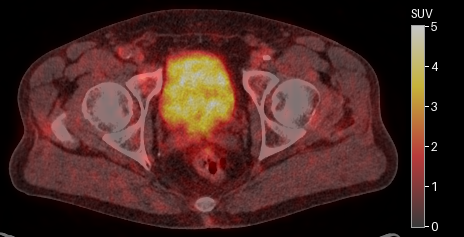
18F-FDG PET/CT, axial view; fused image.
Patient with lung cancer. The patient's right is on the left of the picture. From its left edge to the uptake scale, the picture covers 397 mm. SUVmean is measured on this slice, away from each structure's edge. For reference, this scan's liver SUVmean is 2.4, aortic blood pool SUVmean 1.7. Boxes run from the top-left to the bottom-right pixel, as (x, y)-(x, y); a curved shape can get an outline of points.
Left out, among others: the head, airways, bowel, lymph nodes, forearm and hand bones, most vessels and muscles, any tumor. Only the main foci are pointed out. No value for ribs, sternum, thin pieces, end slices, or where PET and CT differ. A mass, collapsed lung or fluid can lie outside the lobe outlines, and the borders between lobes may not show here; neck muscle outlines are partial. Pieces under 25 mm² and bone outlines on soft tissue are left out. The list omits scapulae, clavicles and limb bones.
Pelvic level.
Structures:
- Left iliac or femoral artery: (263, 49)-(274, 60)
- Right iliac or femoral artery: (120, 47)-(131, 57)
- Left iliac or femoral vein: (251, 52)-(262, 66)
- Right iliac or femoral vein: (132, 49)-(145, 63)
- Left gluteus maximus: (231, 136)-(380, 209); SUVmean about 0.6
- Right gluteus maximus: (29, 144)-(177, 212); SUVmean about 0.7
- Left gluteus medius: outline (354, 98) (357, 98) (360, 104) (356, 131) (343, 139) (335, 140) (334, 135) (337, 130) (348, 121) (355, 119) (351, 106)
- Right gluteus medius: (35, 107)-(56, 135); SUVmean about 1.2
- Left gluteus minimus: (326, 89)-(339, 123)
- Left iliopsoas: (272, 46)-(316, 74); SUVmean about 0.8
- Right iliopsoas: (80, 49)-(122, 74); SUVmean about 0.9
- Left hip bone: outline (243, 70) (260, 70) (276, 76) (277, 82) (263, 101) (266, 115) (271, 120) (294, 124) (303, 130) (293, 143) (260, 160) (260, 113) (243, 86); SUVmean about 0.8
- Right hip bone: outline (158, 69) (162, 69) (162, 86) (148, 101) (143, 121) (143, 148) (150, 163) (144, 168) (130, 155) (109, 145) (103, 136) (110, 130) (130, 126) (134, 120) (138, 101) (127, 88) (127, 81) (132, 76); SUVmean about 0.9
- Coccyx or lowest sacrum: (195, 197)-(214, 211)
There is also increased uptake at (172, 60)-(225, 95), (201, 99)-(223, 114), (188, 96)-(195, 110), (172, 105)-(181, 112) and (204, 61)-(209, 65) (highest among them: peak over SUV 5, where the scale ends).